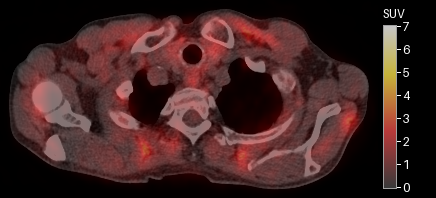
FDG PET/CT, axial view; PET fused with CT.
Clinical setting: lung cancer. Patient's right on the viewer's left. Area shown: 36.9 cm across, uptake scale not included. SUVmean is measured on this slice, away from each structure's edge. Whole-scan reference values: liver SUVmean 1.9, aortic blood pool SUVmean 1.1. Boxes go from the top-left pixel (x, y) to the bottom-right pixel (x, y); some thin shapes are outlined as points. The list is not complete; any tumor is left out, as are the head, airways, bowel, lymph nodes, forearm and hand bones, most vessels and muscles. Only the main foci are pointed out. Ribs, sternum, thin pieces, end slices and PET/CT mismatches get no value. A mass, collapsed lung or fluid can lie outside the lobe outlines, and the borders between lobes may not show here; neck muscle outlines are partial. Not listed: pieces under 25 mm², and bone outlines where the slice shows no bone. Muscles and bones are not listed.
Lower neck and top of the chest.
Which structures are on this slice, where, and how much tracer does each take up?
On this slice:
Left upper lobe: (218, 60) to (277, 132); SUVmean about 0.3, well below the liver
Right upper lobe: (130, 73) to (171, 121); SUVmean about 0.3, well below the liver
Left thyroid lobe: (202, 46) to (218, 67)
Right thyroid lobe: (169, 41) to (185, 72)
There is a focus of increased uptake in the lower neck or upper chest, right of the midline (peak SUV 3.3 in this picture), at (141, 142) to (149, 156). Focal uptake at the level of the lower neck or upper chest, 15 cm left of the midline, at (345, 116) to (353, 125): peak SUV 3.0 in this picture. Focal uptake in the lower neck or upper chest, left of the midline, at (241, 26) to (257, 37): peak SUV 2.9 in this picture. Focal uptake in the lower neck or upper chest, left of the midline, at (238, 151) to (245, 159): peak SUV 2.9 in this picture.